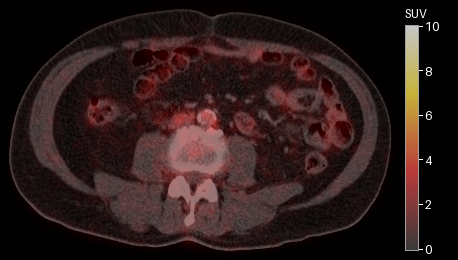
18F-FDG PET/CT, transverse slice; fused image.
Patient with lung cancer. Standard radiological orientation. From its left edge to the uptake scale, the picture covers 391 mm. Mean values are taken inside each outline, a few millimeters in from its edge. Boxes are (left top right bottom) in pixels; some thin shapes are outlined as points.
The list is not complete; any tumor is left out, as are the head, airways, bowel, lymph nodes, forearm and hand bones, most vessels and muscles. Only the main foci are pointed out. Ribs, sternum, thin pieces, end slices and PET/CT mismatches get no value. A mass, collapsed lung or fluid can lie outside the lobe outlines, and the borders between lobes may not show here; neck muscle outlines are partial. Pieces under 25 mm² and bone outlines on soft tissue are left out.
Abdomen.
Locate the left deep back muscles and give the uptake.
At (199 194 267 233); SUVmean 0.7.
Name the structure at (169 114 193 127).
Inferior vena cava.
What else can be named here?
Right psoas: (134 133 164 176); SUVmean 0.8
Left psoas: (229 136 253 182); SUVmean 0.7
Vertebrae (parts of two levels): (168 126 225 173) and (168 176 184 196) and (206 179 218 201) and (175 182 188 199) and (185 185 210 224)
Aorta: (197 109 216 125); SUVmean 2.4
Right deep back muscles: (114 189 182 230); SUVmean 0.6